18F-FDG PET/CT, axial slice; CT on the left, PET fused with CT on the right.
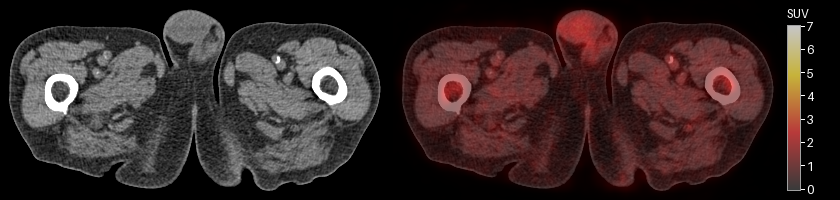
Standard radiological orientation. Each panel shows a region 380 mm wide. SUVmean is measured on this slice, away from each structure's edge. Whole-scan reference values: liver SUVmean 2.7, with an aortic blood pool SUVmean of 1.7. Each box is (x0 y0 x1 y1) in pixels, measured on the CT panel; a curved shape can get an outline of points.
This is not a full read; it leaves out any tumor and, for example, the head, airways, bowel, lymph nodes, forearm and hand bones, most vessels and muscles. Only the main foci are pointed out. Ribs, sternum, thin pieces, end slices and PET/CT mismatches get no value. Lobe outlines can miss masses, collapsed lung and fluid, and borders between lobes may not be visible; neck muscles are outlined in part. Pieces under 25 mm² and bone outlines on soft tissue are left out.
Level of the upper thighs, below the pelvic bones.
Outlined structures:
Left gluteus maximus: (263 121 327 168); mean SUV 1.0
Right gluteus maximus: (63 127 133 156); mean SUV 1.0
Left femur: (312 67 347 104); mean SUV 1.6
Right femur: (45 73 77 112); mean SUV 1.6